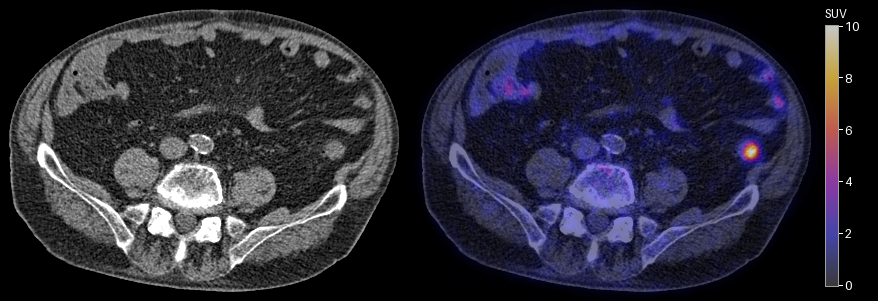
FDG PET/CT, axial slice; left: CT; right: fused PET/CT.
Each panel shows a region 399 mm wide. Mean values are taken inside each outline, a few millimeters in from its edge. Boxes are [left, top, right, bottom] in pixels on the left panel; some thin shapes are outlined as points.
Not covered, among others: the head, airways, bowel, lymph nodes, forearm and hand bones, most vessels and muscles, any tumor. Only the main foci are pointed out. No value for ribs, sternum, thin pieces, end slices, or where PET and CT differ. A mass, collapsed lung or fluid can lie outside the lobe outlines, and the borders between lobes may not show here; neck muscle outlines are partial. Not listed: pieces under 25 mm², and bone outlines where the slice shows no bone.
Pelvic level.
Aorta at [196, 136, 213, 152]. The left common iliac artery is at [203, 144, 210, 152]. The right common iliac artery is at [190, 135, 198, 146]. The IVC is at [160, 138, 185, 158], mean SUV 1.5. Left paraspinal muscles [186, 247, 225, 278]: mean SUV 0.7. Right paraspinal muscles, [134, 233, 173, 272], mean SUV 0.7. The left gluteus medius is at [251, 215, 335, 261], mean SUV 0.6. Right gluteus medius, outline 40,175 52,179 92,208 107,224 110,238 100,240 80,231 54,211, mean SUV 0.7. Left psoas muscle, [231, 168, 273, 207], mean SUV 1.0. Left iliopsoas muscle at [260, 210, 292, 223]. Right psoas muscle, [116, 150, 156, 190], mean SUV 0.9. Right iliacus muscle, outline 73,176 88,179 101,185 110,195 110,200 103,200 90,190 80,186, mean SUV 0.7. Left iliac bone, outline 339,182 346,185 346,200 339,209 306,223 285,227 265,238 231,267 230,248 254,228 296,221 307,215, mean SUV 1.2. The right iliac bone is at outline 40,142 52,148 62,170 74,184 118,213 133,235 127,254 117,244 113,230 96,208 40,166 37,160, mean SUV 1.1. Sacrum, [125, 204, 169, 224] and [225, 216, 244, 235] and [202, 216, 221, 231], mean SUV 1.5. The vertebra is at [157, 164, 221, 206] and [156, 224, 170, 235] and [197, 230, 213, 241], mean SUV 2.0.
There is increased uptake outside the named organs at [331, 142, 347, 160] (peak above the display maximum of SUV 10).